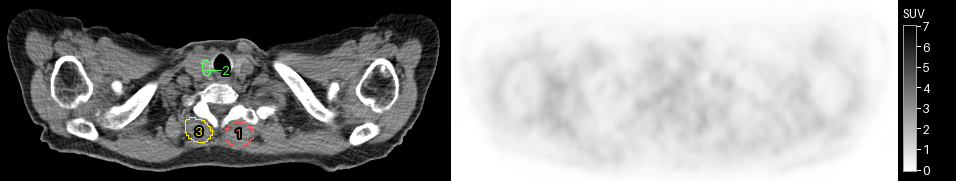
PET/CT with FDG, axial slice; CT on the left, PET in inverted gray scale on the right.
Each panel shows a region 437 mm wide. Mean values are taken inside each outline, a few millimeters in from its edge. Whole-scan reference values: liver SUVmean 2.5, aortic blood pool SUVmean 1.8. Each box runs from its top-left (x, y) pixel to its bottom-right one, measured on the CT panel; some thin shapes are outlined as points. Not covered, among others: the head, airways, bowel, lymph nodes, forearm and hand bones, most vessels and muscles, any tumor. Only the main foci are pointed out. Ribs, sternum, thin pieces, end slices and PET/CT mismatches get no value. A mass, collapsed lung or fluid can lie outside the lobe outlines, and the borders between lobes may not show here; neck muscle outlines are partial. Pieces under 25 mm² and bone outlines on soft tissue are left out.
Lower neck and top of the chest.
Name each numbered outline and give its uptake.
1: left deep back muscles, SUVmean about 1.2
2: right thyroid lobe
3: right deep back muscles, SUVmean about 1.0
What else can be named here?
Left thyroid lobe: (234, 59) to (241, 74)
Left clavicle: outline (275, 63) (290, 68) (321, 104) (337, 114) (330, 121) (324, 121) (309, 112) (275, 68); SUVmean about 0.7
Right clavicle: (98, 83) to (156, 127); SUVmean about 1.1
Left humerus: (356, 58) to (398, 112); SUVmean about 0.5
Right humerus: (51, 55) to (92, 108); SUVmean about 0.7
Left scapula: (350, 121) to (378, 144) and (326, 83) to (338, 109); SUVmean about 1.0
Right scapula: (68, 118) to (96, 139) and (114, 82) to (122, 93); SUVmean about 0.8
Vertebrae (parts of two levels): outline (213, 83) (219, 83) (220, 85) (230, 86) (238, 94) (238, 96) (233, 101) (230, 102) (213, 102) (212, 101) (205, 101) (204, 102) (205, 105) (207, 106) (208, 112) (212, 114) (218, 120) (218, 127) (214, 127) (213, 123) (209, 121) (207, 118) (205, 118) (204, 116) (197, 115) (194, 112) (194, 106) (202, 99) (201, 96) (196, 95) (195, 98) (193, 99) (192, 104) (188, 105) (183, 104) (183, 96) (195, 96) (200, 91) (202, 91) (205, 88) (207, 88) (209, 85) (212, 85) and (233, 105) to (256, 122) and (220, 109) to (241, 127); SUVmean about 1.7
Left rib: (256, 106) to (274, 118)